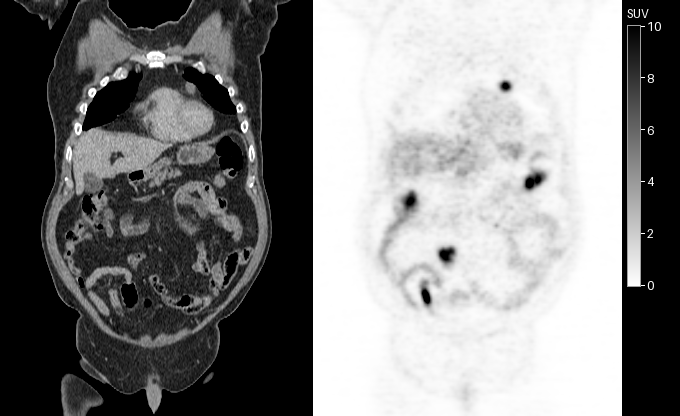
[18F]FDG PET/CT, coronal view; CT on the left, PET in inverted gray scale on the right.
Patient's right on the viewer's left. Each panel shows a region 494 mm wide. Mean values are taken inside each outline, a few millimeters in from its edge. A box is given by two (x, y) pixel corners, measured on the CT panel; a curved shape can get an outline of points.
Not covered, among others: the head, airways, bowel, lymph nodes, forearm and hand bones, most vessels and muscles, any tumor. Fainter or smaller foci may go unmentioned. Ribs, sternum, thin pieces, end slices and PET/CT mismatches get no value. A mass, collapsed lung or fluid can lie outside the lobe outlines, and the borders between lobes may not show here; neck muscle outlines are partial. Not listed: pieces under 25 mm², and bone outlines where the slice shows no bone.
The plane lies in the front part of the trunk.
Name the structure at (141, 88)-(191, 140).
Right ventricle, SUVmean 1.6.
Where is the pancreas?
At (150, 169)-(179, 185).
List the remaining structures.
Myocardium: (176, 99)-(213, 136); SUVmean 1.6
Liver: (72, 129)-(170, 194); SUVmean 2.5
Right ribs: (115, 69)-(119, 78) and (101, 77)-(108, 85) and (89, 90)-(95, 96) and (80, 105)-(86, 113) and (75, 124)-(81, 134) and (67, 146)-(70, 158)
Right upper lobe: (96, 75)-(140, 100); SUVmean 0.3
Left upper lobe: outline (189, 69) (200, 75) (210, 75) (219, 86) (226, 90) (228, 100) (235, 110) (232, 113) (225, 113) (213, 108) (201, 93) (200, 82) (194, 78) (185, 80) (184, 75); SUVmean 0.3
Sternum: (145, 51)-(164, 66)
Right middle lobe: (82, 97)-(128, 128); SUVmean 0.4
Gallbladder: (84, 172)-(102, 192); SUVmean 1.1
Left ribs: (197, 62)-(203, 72) and (215, 75)-(221, 83) and (227, 88)-(233, 96) and (236, 105)-(241, 111) and (241, 122)-(246, 132) and (249, 146)-(252, 160)
Stomach: (176, 142)-(212, 164) and (128, 156)-(170, 181); SUVmean 2.4; in or next to it: peak SUV 4.3 in this picture
Left ventricle: (185, 107)-(208, 130); SUVmean 1.6
Focal uptake in the chest, left of the midline, next to the left upper lobe, at (186, 81)-(197, 91): peak above SUV 10, the top of the scale.
There is also increased uptake at (210, 171)-(232, 190), (125, 247)-(141, 263), (107, 281)-(117, 306) and (79, 225)-(82, 228) (highest among them: peak above SUV 10, the top of the scale), outside the named organs. Uptake is also increased at (84, 191)-(104, 222) (peak above SUV 10, the top of the scale).